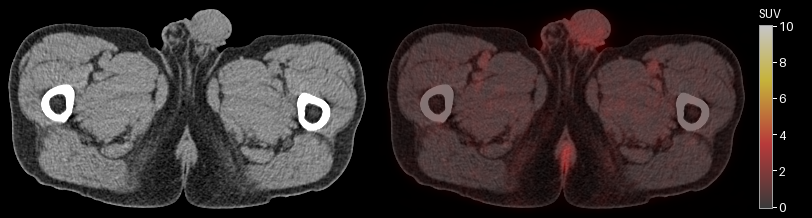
18F-FDG PET/CT, transverse slice; left: CT; right: fused PET/CT.
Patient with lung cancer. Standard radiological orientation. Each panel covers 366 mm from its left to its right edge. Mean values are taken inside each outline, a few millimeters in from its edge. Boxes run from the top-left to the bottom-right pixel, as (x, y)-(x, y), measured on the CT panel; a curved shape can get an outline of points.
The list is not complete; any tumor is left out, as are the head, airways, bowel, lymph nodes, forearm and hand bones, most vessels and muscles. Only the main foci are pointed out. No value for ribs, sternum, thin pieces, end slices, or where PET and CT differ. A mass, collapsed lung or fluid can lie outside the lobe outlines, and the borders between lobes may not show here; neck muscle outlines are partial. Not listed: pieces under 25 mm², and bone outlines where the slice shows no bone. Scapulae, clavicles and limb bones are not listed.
Level of the upper thighs, below the pelvic bones.
Left gluteus maximus (254, 137)-(328, 182): SUVmean 0.5. The right gluteus maximus is at (42, 133)-(124, 186), SUVmean 0.5.